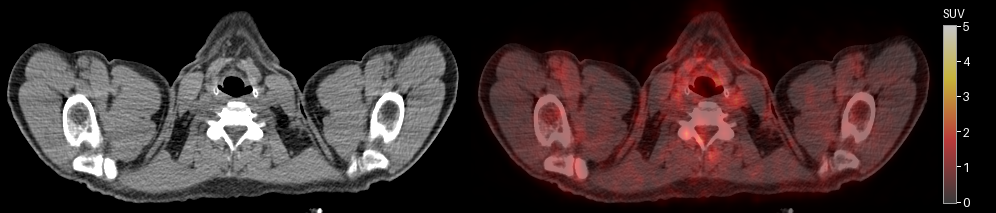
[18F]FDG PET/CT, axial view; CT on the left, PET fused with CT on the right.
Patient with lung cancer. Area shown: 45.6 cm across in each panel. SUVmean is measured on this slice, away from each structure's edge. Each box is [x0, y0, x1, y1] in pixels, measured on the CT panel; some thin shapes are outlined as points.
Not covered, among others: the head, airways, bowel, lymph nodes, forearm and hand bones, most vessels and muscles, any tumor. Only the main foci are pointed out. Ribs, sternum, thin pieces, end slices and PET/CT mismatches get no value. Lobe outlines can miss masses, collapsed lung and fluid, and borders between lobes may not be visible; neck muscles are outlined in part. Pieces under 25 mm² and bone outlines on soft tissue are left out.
Level of the middle cervical spine.
[{"structure": "left deep back muscles (part)", "location": "[240, 145, 259, 168]", "uptake": "SUVmean 1.1"}, {"structure": "right deep back muscles (part)", "location": "[200, 149, 222, 168]", "uptake": "SUVmean 0.9"}, {"structure": "left clavicle", "location": "[348, 161, 356, 174]"}, {"structure": "right clavicle", "location": "[103, 158, 117, 178]"}, {"structure": "left humerus", "location": "[368, 92, 403, 144]", "uptake": "SUVmean 0.9"}, {"structure": "right humerus", "location": "[63, 94, 101, 150]", "uptake": "SUVmean 0.9"}, {"structure": "left scapula", "location": "[360, 149, 388, 170]", "uptake": "SUVmean 0.6"}, {"structure": "right scapula", "location": "[73, 151, 103, 175]", "uptake": "SUVmean 0.9"}, {"structure": "cervical vertebrae (parts of two levels)", "location": "[228, 101, 244, 107] and [208, 108, 264, 150]", "uptake": "SUVmean 1.0"}]